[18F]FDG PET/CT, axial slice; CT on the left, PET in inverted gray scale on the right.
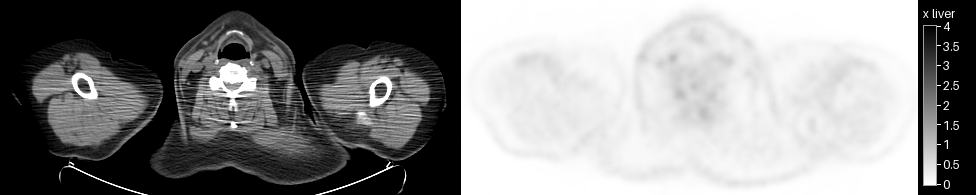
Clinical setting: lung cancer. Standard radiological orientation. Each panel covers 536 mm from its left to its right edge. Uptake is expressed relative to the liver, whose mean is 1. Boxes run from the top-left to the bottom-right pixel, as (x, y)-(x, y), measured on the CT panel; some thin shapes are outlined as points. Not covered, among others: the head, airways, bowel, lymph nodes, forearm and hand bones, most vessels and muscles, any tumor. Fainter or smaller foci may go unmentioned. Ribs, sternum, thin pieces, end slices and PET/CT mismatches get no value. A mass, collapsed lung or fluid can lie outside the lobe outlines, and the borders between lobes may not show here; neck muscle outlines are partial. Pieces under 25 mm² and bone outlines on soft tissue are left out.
The slice passes through the middle of the neck.
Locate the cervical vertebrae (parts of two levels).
At (225, 63)-(239, 70) and outline (222, 67) (232, 74) (243, 68) (247, 79) (255, 79) (253, 90) (242, 90) (233, 99) (236, 109) (234, 106) (229, 109) (231, 98) (221, 87) (212, 89) (209, 84) (211, 77) (221, 76).
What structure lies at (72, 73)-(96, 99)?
Right humerus, mean uptake 0.3 times the liver's.
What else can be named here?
Left humerus: (369, 77)-(391, 106); mean uptake 0.3 times the liver's